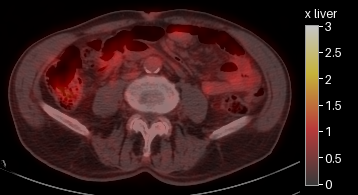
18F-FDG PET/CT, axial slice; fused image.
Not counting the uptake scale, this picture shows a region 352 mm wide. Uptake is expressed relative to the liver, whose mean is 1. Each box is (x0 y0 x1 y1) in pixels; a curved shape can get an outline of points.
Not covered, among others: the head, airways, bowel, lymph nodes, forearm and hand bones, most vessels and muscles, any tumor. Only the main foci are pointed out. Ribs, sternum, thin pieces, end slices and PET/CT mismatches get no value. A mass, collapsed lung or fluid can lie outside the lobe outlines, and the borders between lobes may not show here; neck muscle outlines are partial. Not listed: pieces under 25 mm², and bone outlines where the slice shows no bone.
Level of the iliac crests.
| Structure | Location | Uptake |
|---|---|---|
| aorta | (143 57 161 72) | mean uptake 0.7 times the liver's |
| left deep back muscles | (154 137 205 171) | mean uptake 0.3 times the liver's |
| right deep back muscles | (94 130 140 168) | mean uptake 0.3 times the liver's |
| left psoas | (181 85 205 120) | mean uptake 0.2 times the liver's |
| right psoas | (93 81 123 115) | mean uptake 0.3 times the liver's |
| left ilium | outline 243,117 249,118 243,126 220,137 210,137 216,130 | - |
| right ilium | outline 42,104 76,120 85,127 88,134 84,135 61,123 48,114 | - |
| vertebrae (parts of two levels) | (125 77 178 113) and (127 115 137 128) and (161 118 170 134) and outline 138,120 141,120 148,129 155,123 161,123 165,130 165,133 156,134 152,138 147,156 143,152 145,145 143,135 133,128 | - |